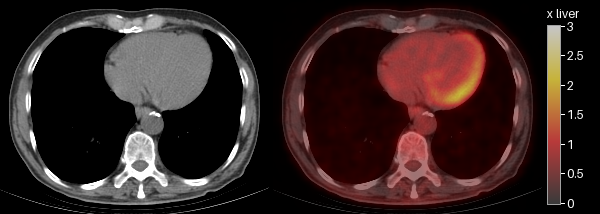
18F-FDG PET/CT, axial view; left: CT; right: fused PET/CT.
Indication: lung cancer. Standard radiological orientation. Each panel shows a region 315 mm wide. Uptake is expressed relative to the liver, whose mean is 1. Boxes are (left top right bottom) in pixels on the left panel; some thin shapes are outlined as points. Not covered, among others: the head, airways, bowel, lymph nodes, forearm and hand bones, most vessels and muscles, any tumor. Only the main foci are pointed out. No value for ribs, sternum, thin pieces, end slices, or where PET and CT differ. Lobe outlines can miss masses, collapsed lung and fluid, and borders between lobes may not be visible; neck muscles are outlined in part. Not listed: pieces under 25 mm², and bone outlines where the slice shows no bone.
Chest.
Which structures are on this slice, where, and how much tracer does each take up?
Outlined structures:
- Left lower lobe: (159 70 241 178); mean uptake 0.3 times the liver's
- Right lower lobe: (31 66 135 183); mean uptake 0.3 times the liver's
- Right middle lobe: (33 28 123 77); mean uptake 0.1 times the liver's
- Left upper lobe: (205 30 237 77)
- Myocardium: outline 186,34 200,36 207,42 212,54 211,71 205,86 195,98 182,105 171,106 163,102 158,94 164,98 178,98 197,86 206,65 203,46 193,39 181,42 158,73 155,91 150,84 149,74 165,49; peak uptake 2.1 times the liver's mean
- Right atrium: (103 55 147 100); mean uptake 0.8 times the liver's
- Left ventricle: (156 40 205 97); mean uptake 1.0 times the liver's
- Right ventricle: (119 31 180 75); mean uptake 0.8 times the liver's
- Aorta: (141 112 163 134); mean uptake 0.8 times the liver's
- Inferior vena cava: (131 96 141 104)
- Left deep back muscles: (145 180 182 196); mean uptake 0.4 times the liver's
- Right deep back muscles: (103 181 136 197); mean uptake 0.4 times the liver's
- Sternum: (128 20 140 32)
- Vertebrae (parts of two levels): (114 132 167 187) and (138 185 144 197); mean uptake 0.8 times the liver's
- Right ribs: (28 53 39 73) and (26 94 30 111) and (30 131 36 149) and (44 168 65 186) and (82 179 106 188)
- Left ribs: (220 34 235 50) and (240 69 247 87) and (240 106 244 124) and (225 144 238 166) and (183 179 207 185)